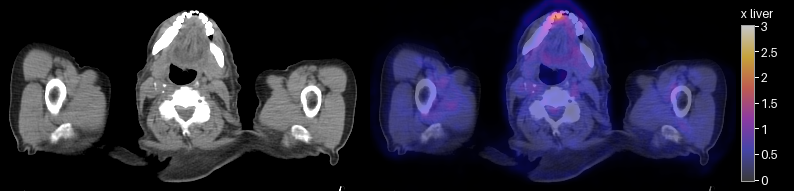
PET/CT with FDG, axial view; left: CT; right: fused PET/CT.
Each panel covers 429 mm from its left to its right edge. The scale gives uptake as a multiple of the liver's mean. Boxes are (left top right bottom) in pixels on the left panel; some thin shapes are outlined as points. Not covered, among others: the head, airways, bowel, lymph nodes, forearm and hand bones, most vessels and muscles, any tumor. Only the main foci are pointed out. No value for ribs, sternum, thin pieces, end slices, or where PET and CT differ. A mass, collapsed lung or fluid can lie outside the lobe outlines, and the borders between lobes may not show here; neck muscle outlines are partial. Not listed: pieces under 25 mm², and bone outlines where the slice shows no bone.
Level of the middle cervical spine.
Left humerus (301 85 320 117): about 0.4 x liver. Right humerus, (46 79 65 113), about 0.4 x liver. Left scapula: (294 126 308 139). Right scapula at (53 124 69 137). Cervical vertebrae (parts of three levels): (178 87 192 95) and (160 91 208 113) and outline 160,109 174,110 177,116 185,122 196,111 206,113 208,118 203,121 191,122 187,127 188,134 183,133 179,121 174,116 165,118.
There is a focus of increased uptake at the level of the middle of the neck, over 4 cm in front of the spine, near the midline (up to 1.9 x liver), at (179 13 194 21).